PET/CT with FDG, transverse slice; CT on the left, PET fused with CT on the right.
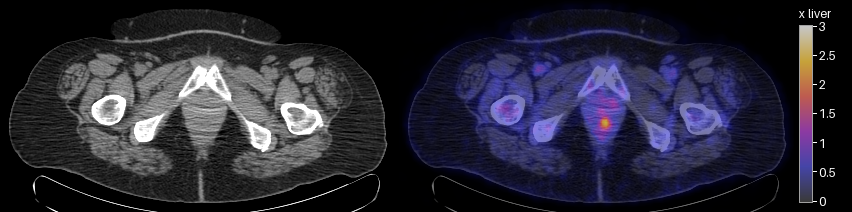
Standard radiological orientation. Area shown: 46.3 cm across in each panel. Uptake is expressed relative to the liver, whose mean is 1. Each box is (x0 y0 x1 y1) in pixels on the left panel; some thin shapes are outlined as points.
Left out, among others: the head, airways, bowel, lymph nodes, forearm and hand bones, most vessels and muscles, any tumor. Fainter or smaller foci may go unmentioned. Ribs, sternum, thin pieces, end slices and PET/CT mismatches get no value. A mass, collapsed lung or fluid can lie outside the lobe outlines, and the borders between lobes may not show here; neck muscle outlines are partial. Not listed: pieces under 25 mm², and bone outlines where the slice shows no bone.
Pelvic level.
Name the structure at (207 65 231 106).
Left pubic bone, mean uptake 0.5 times the liver's.
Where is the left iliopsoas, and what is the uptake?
At (279 78 298 99); mean uptake 0.3 times the liver's.
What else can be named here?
Right femur: (92 94 125 124); mean uptake 0.7 times the liver's
Left femur: (281 102 322 134); mean uptake 0.5 times the liver's
Right pubic bone: (178 66 205 99); mean uptake 0.5 times the liver's
Right ischium: (134 114 163 141); mean uptake 0.6 times the liver's
Right iliopsoas: (111 73 130 94); mean uptake 0.4 times the liver's
Right gluteus maximus: (82 128 168 174); mean uptake 0.3 times the liver's
Left ischium: (242 117 270 151); mean uptake 0.5 times the liver's
Left gluteus maximus: (236 136 326 177); mean uptake 0.2 times the liver's
There is increased uptake at (203 120 208 122) (peak uptake 2.5 times the liver's mean).